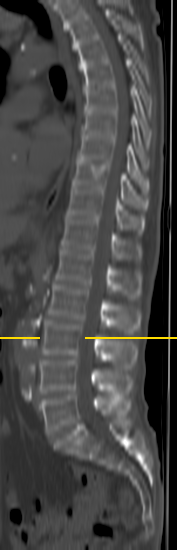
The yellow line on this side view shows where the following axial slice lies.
The line crosses the L3 vertebral body.
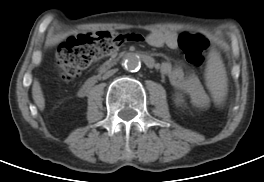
CT, axial slice, soft-tissue window.
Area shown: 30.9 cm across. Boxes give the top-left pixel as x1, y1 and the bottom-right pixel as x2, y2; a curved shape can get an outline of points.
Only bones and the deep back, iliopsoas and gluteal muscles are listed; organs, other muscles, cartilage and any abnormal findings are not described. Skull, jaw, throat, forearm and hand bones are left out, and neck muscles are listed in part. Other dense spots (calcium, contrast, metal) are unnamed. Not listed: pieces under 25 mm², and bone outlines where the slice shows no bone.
[{"structure": "part of L2", "location": "x1=116 y1=125 x2=119 y2=130"}, {"structure": "L3", "location": "x1=96 y1=78 x2=168 y2=138"}, {"structure": "right rib 10", "location": "x1=23 y1=78 x2=28 y2=85"}, {"structure": "right rib 11", "location": "x1=30 y1=106 x2=35 y2=115"}, {"structure": "left paraspinal muscles", "location": "x1=134 y1=128 x2=187 y2=160"}, {"structure": "right paraspinal muscles", "location": "x1=71 y1=131 x2=124 y2=161"}, {"structure": "left psoas muscle", "location": "x1=146 y1=82 x2=168 y2=117"}, {"structure": "right psoas muscle", "location": "x1=88 y1=86 x2=102 y2=121"}]